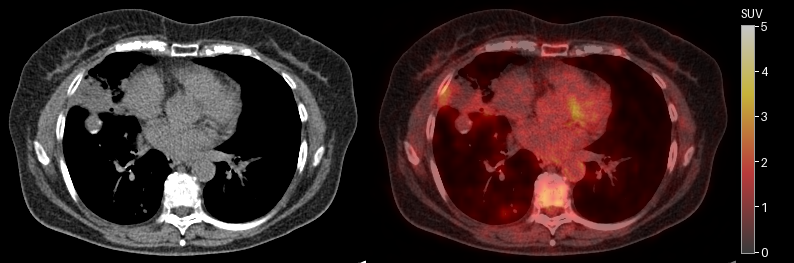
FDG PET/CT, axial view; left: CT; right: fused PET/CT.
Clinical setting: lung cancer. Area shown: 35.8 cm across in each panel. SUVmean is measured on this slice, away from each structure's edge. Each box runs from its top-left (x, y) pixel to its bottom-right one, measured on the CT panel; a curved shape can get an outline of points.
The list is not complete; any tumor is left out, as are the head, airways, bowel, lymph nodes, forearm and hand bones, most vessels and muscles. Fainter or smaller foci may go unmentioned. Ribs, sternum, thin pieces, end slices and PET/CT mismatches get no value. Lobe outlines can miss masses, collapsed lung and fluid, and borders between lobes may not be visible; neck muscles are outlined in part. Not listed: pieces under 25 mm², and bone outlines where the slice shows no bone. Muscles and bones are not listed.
Thoracic level.
[{"structure": "left lower lobe", "location": "(204, 132) to (299, 221)", "uptake": "SUVmean 0.6"}, {"structure": "right lower lobe", "location": "(63, 107) to (170, 223)", "uptake": "SUVmean 0.7"}, {"structure": "right middle lobe", "location": "(87, 52) to (154, 94)", "uptake": "SUVmean 0.5"}, {"structure": "left upper lobe", "location": "(195, 55) to (300, 148)", "uptake": "SUVmean 0.4"}, {"structure": "myocardium", "location": "(200, 87) to (240, 128)", "uptake": "SUVmean 1.9"}, {"structure": "left atrium", "location": "(147, 121) to (213, 157)", "uptake": "SUVmean 1.5"}, {"structure": "right atrium", "location": "(126, 73) to (163, 121)", "uptake": "SUVmean 1.1"}, {"structure": "right ventricle", "location": "(171, 65) to (222, 100) and (152, 75) to (162, 84)", "uptake": "SUVmean 1.3"}, {"structure": "aorta", "location": "(164, 95) to (196, 123) and (192, 159) to (216, 181)", "uptake": "SUVmean 1.6"}]